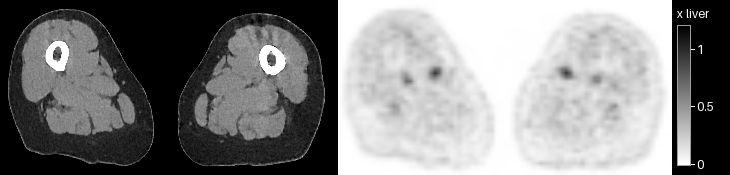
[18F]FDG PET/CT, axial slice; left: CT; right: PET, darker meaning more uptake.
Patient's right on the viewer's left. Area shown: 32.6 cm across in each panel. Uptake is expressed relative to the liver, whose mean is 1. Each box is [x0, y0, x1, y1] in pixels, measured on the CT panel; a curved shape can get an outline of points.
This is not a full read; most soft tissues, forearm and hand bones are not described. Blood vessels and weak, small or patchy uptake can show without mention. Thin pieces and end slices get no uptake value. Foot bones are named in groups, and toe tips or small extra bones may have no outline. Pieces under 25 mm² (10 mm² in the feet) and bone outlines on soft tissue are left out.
The slice passes through the thighs.
Left femur, [259, 43, 285, 73], mean uptake 0.2 times the liver's. The right femur is at [45, 39, 69, 70], mean uptake 0.2 times the liver's.